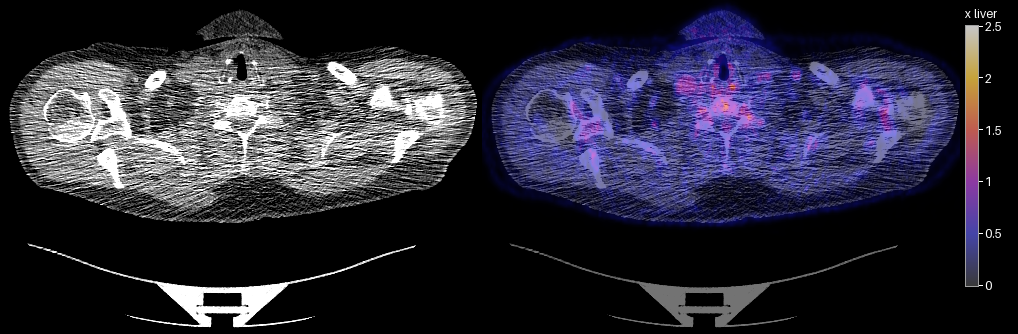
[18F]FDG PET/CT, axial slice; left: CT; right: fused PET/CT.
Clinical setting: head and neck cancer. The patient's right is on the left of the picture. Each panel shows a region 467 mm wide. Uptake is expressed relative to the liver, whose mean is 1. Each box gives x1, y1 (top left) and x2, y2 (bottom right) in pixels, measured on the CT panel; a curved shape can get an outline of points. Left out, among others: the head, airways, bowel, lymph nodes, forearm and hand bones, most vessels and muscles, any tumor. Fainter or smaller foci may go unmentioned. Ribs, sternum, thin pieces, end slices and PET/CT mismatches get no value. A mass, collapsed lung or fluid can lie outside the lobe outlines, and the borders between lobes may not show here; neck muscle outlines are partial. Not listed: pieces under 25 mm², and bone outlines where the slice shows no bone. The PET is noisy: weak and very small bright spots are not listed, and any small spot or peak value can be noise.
The slice passes through the lower neck.
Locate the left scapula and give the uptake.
At x1=370 y1=85 x2=410 y2=117 and x1=392 y1=125 x2=432 y2=162; mean uptake 0.5 times the liver's.
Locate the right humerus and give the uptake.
At x1=43 y1=89 x2=95 y2=143; mean uptake 0.2 times the liver's.
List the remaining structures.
Left humerus: x1=411 y1=93 x2=448 y2=129; mean uptake 0.2 times the liver's
Cervical vertebrae (parts of two levels): x1=218 y1=98 x2=267 y2=116 and outline 261,115 270,115 276,119 281,119 281,122 272,122 257,127 253,135 247,140 245,150 241,137 243,133 246,134 255,125 and x1=216 y1=122 x2=230 y2=126 and x1=215 y1=125 x2=228 y2=130; mean uptake 1.1 times the liver's
Right deep back muscles (part): x1=206 y1=136 x2=236 y2=168; mean uptake 0.4 times the liver's
Right clavicle: x1=145 y1=70 x2=165 y2=90
Left deep back muscles (part): x1=252 y1=134 x2=284 y2=170; mean uptake 0.4 times the liver's
Right scapula: outline 102,89 110,90 118,97 130,135 140,141 155,143 126,142 118,135 107,140 90,140 96,121 110,115 108,105 99,96 and x1=96 y1=144 x2=123 y2=188; mean uptake 0.6 times the liver's
Left clavicle: x1=327 y1=62 x2=358 y2=87; mean uptake 0.4 times the liver's